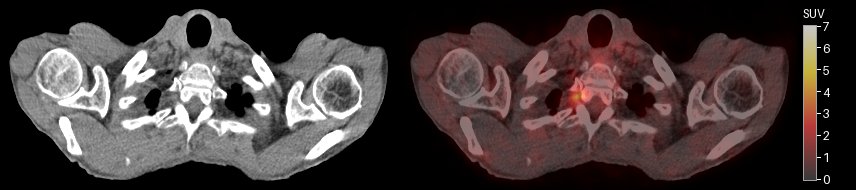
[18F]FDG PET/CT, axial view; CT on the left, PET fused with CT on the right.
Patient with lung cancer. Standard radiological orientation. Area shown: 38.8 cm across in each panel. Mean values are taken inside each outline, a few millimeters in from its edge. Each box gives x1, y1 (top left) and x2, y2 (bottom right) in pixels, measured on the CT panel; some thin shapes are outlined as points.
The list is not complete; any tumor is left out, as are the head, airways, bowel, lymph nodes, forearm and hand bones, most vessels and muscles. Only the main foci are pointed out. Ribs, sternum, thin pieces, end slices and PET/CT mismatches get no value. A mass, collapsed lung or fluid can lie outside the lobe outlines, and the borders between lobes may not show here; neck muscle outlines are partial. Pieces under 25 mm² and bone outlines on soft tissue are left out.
Level of the thoracic inlet.
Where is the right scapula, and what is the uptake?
At x1=56 y1=67 x2=109 y2=116 and x1=59 y1=117 x2=81 y2=155; mean SUV 0.6.
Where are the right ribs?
At x1=137 y1=69 x2=153 y2=80 and x1=171 y1=79 x2=180 y2=89 and x1=120 y1=97 x2=135 y2=107 and outline 169,109 169,113 158,121 148,122 133,128 124,125 125,120 133,120 145,115 152,117.
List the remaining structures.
Right lobe of the thyroid: x1=176 y1=27 x2=187 y2=49
Vertebrae (parts of three levels): x1=179 y1=63 x2=213 y2=87 and x1=180 y1=88 x2=210 y2=104 and outline 180,105 183,106 187,120 193,126 189,137 187,128 183,124 159,127 160,121 175,115 176,108 and x1=199 y1=109 x2=209 y2=119 and x1=193 y1=118 x2=203 y2=127 and x1=208 y1=120 x2=224 y2=134; mean SUV 1.2
Right humerus: x1=36 y1=49 x2=82 y2=100; mean SUV 0.4
Left paraspinal muscles: x1=194 y1=126 x2=219 y2=150; mean SUV 0.4
Left humerus: x1=313 y1=64 x2=361 y2=118; mean SUV 0.4
Left clavicle: x1=251 y1=54 x2=273 y2=88; mean SUV 0.5
Upper lobe of the left lung: x1=230 y1=90 x2=242 y2=110
Left lobe of the thyroid: x1=210 y1=30 x2=221 y2=48
Right clavicle: x1=123 y1=49 x2=146 y2=88; mean SUV 0.8
Right paraspinal muscles: x1=153 y1=126 x2=184 y2=153; mean SUV 0.6
Left scapula: x1=286 y1=83 x2=327 y2=125 and outline 337,130 348,130 348,132 314,158 307,158 325,134; mean SUV 0.6
Left ribs: x1=244 y1=77 x2=259 y2=88 and x1=213 y1=86 x2=225 y2=97 and x1=253 y1=103 x2=269 y2=114 and x1=225 y1=121 x2=253 y2=131
Upper lobe of the right lung: x1=145 y1=94 x2=157 y2=112
A focus of increased uptake lies in the lower neck or upper chest, right of the midline, next to the spine and a right rib, at x1=171 y1=91 x2=179 y2=101; SUV up to 3.9 here. Uptake next to a vertebra can come from degenerative change or muscle, though infection, inflammation or a tumor can look alike.